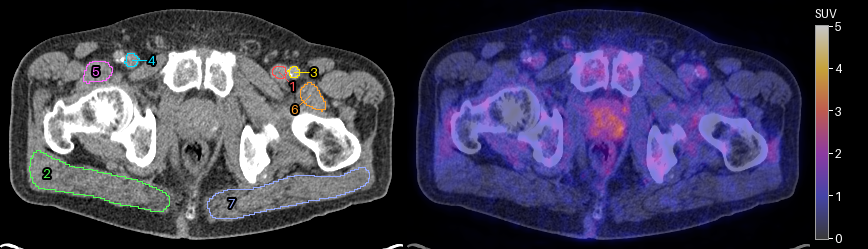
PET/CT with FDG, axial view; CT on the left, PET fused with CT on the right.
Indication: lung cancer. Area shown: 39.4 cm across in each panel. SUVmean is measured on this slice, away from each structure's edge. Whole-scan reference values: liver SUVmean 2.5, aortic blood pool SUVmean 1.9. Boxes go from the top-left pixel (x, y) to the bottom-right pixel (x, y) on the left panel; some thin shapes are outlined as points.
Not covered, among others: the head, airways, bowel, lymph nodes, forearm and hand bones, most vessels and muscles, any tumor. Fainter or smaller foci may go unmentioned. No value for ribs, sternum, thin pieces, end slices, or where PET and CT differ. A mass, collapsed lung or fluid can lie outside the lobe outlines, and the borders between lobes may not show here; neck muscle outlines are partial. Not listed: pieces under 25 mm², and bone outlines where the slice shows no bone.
Pelvis.
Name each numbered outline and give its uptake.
1: left femoral vein
2: right gluteus maximus, SUVmean 0.7
3: left femoral artery
4: right femoral vein
5: right iliopsoas, SUVmean 0.8
6: left iliopsoas, SUVmean 0.8
7: left gluteus maximus, SUVmean 0.6
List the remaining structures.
Right femoral artery: (113, 52) to (123, 61)
Left ischium: (240, 126) to (276, 183); SUVmean 1.4
Left pubic bone: (204, 52) to (234, 97); SUVmean 1.5
Right ischium: (112, 109) to (156, 166); SUVmean 1.1
Right pubic bone: (163, 50) to (200, 91); SUVmean 1.5
Coccyx or lowest sacrum: (186, 206) to (194, 217)
Left femur: (290, 113) to (360, 170); SUVmean 0.7
Right femur: (43, 86) to (133, 153); SUVmean 0.8